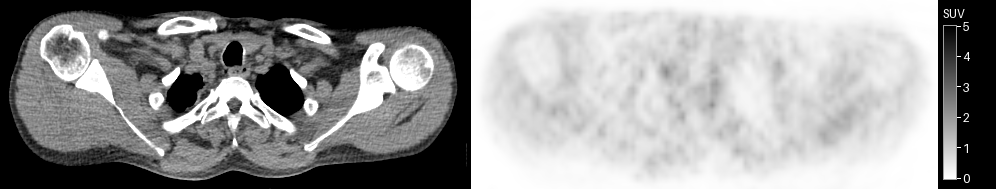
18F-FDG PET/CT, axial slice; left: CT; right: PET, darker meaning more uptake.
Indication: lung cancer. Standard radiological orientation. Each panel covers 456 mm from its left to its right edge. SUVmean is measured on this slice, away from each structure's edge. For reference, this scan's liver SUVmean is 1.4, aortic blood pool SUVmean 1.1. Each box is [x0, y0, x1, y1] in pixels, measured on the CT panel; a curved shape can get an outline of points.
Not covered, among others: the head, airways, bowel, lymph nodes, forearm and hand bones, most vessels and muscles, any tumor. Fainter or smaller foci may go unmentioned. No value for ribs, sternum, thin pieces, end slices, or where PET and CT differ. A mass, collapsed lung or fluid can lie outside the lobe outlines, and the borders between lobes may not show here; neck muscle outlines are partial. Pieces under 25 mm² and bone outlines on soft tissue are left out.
Level of the thoracic inlet.
[{"structure": "left upper lobe", "location": "[255, 67, 302, 113]", "uptake": "SUVmean 0.3, well below the liver"}, {"structure": "left thyroid lobe", "location": "[237, 34, 258, 52]"}, {"structure": "right thyroid lobe", "location": "[217, 35, 236, 48]"}, {"structure": "left deep back muscles", "location": "[238, 121, 268, 147]", "uptake": "SUVmean 1.0"}, {"structure": "right deep back muscles", "location": "[194, 119, 227, 149]", "uptake": "SUVmean 0.8"}, {"structure": "left clavicle", "location": "[283, 24, 328, 43]", "uptake": "SUVmean 0.5"}, {"structure": "right clavicle", "location": "[159, 17, 216, 33]", "uptake": "SUVmean 0.5"}, {"structure": "left humerus", "location": "[388, 44, 434, 91]", "uptake": "SUVmean 0.5"}, {"structure": "right humerus", "location": "[40, 25, 90, 80]", "uptake": "SUVmean 0.4"}, {"structure": "left scapula", "location": "outline 378,42 383,45 383,50 376,62 387,68 395,93 386,93 379,105 353,116 307,150 306,145 335,126 354,105 360,90 360,68 364,56 369,47", "uptake": "SUVmean 1.0"}, {"structure": "right scapula", "location": "outline 94,59 104,72 114,103 151,145 159,144 161,155 147,146 115,105 76,85 78,77 and [100, 31, 106, 37]", "uptake": "SUVmean 1.0"}, {"structure": "vertebrae (parts of two levels)", "location": "[217, 77, 251, 98] and [201, 97, 228, 123] and [240, 99, 267, 127] and [228, 114, 239, 132]", "uptake": "SUVmean 1.3"}, {"structure": "right ribs", "location": "[163, 68, 179, 84] and outline 213,90 216,100 199,119 176,131 165,127 165,122 189,113 and [149, 94, 162, 109]"}, {"structure": "left ribs", "location": "[291, 71, 305, 87] and outline 254,93 275,113 287,119 293,125 293,130 283,129 270,122 263,111 252,103 251,98 and [305, 99, 316, 115]"}]